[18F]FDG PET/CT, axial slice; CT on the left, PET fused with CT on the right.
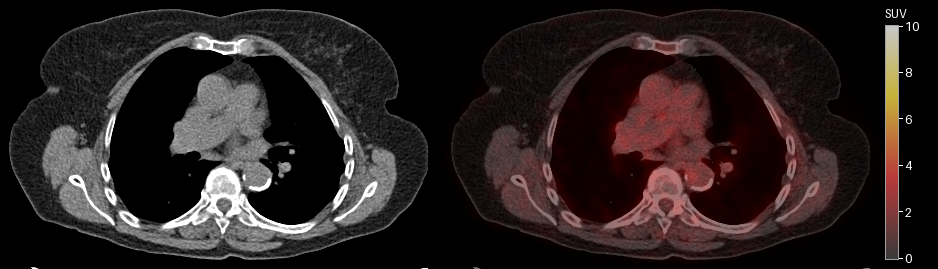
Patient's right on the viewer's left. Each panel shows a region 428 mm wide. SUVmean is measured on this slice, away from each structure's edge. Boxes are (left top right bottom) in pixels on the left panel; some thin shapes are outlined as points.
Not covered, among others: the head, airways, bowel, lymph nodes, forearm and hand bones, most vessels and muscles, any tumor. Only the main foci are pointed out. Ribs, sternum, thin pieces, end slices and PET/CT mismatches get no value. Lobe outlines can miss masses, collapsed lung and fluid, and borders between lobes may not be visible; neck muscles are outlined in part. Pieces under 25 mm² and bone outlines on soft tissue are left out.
Thoracic level.
| Structure | Location | Uptake |
|---|---|---|
| left lower lobe | (248 159 339 224) | SUVmean 0.6 |
| right lower lobe | (118 155 217 222) | SUVmean 0.6 |
| left upper lobe | (245 57 344 176) | SUVmean 0.5 |
| right upper lobe | (109 48 230 190) | SUVmean 0.5 |
| aorta | (197 75 227 110) and (243 162 270 188) | SUVmean 1.9 |
| pulmonary artery | outline 242,83 256,89 256,98 244,118 232,124 224,138 210,147 196,150 178,148 178,137 221,115 228,107 235,86 and (283 165 290 170) | SUVmean 1.8 |
| left deep back muscles | (228 222 265 242) | SUVmean 1.1 |
| right deep back muscles | (183 220 217 239) | SUVmean 0.8 |
| left scapula | (335 182 376 220) | - |
| right scapula | (69 175 112 222) | - |
| sternum | (205 39 240 54) | - |
| vertebrae (parts of two levels) | (206 168 239 191) and (192 196 221 224) and (228 196 254 225) and (215 219 228 231) | - |
| right ribs | (105 115 114 147) and (101 165 110 181) and (106 189 116 204) and outline 203,191 208,197 208,202 190,221 167,228 162,227 189,211 201,199 and (120 211 139 227) | - |
| left ribs | (323 100 338 127) and (345 135 351 154) and (345 162 353 178) and (332 185 347 210) and outline 243,194 251,207 269,220 284,225 311,225 307,230 294,233 263,227 241,206 | - |